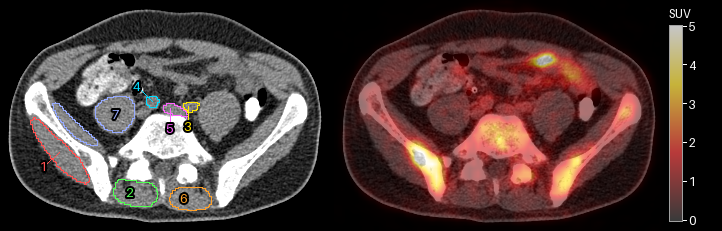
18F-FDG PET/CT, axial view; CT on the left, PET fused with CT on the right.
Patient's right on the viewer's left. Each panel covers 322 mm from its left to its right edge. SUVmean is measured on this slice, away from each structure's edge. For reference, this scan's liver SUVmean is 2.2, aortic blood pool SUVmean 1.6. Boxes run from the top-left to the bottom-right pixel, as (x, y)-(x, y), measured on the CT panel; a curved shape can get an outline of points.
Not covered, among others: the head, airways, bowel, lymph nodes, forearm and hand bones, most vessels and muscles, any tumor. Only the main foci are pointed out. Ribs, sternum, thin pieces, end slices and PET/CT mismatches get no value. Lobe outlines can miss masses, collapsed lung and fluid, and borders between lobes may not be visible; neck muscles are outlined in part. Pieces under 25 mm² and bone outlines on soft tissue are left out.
The slice passes through the pelvis.
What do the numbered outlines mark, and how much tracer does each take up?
1: right gluteus medius, mean SUV 0.6
2: right paraspinal muscles, mean SUV 0.7
3: left iliac artery
4: right iliac artery
5: left iliac vein
6: left paraspinal muscles, mean SUV 0.7
7: right psoas and iliacus, mean SUV 0.7
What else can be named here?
Right iliac vein: (137, 105)-(149, 118)
Left gluteus medius: outline (292, 128) (299, 130) (293, 149) (262, 176) (241, 186) (247, 170); mean SUV 0.7
Left psoas muscle: (197, 93)-(239, 136); mean SUV 0.7
Left iliacus muscle: outline (278, 105) (282, 105) (282, 113) (268, 135) (248, 152) (230, 155) (230, 148) (245, 139); mean SUV 0.8
Left iliac bone: outline (292, 93) (299, 93) (305, 100) (305, 119) (287, 130) (246, 168) (231, 199) (220, 207) (217, 190) (221, 168) (230, 160) (257, 149) (280, 121); mean SUV 2.4
Right iliac bone: outline (36, 80) (45, 86) (49, 105) (63, 129) (103, 157) (111, 185) (106, 201) (95, 192) (92, 177) (72, 146) (39, 116) (27, 112) (24, 99); mean SUV 1.2 outside the focus
Sacrum: (109, 157)-(117, 166)
Vertebra: (120, 114)-(211, 162) and (135, 163)-(149, 179) and (178, 170)-(191, 182) and (160, 180)-(163, 192); mean SUV 2.3
A focus of increased uptake lies in the right iliac bone, at (79, 146)-(103, 181); peak above the display maximum of SUV 5.
Further areas of uptake in the abdomen or pelvis: (202, 55)-(218, 65); peak above the display maximum of SUV 5.